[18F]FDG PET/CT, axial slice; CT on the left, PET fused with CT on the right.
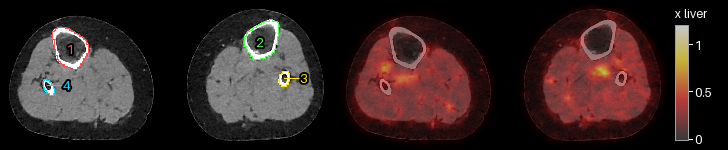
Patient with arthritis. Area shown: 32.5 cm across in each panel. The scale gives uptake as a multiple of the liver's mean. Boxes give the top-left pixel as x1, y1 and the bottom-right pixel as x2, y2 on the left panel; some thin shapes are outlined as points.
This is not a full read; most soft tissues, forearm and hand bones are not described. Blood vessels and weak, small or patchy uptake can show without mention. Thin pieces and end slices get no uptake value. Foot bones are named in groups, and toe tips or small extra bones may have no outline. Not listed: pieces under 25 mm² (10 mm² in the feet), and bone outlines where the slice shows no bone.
Lower legs.
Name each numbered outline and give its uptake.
1: right tibia, mean uptake 0.1 times the liver's
2: left tibia, mean uptake 0.1 times the liver's
3: left fibula
4: right fibula